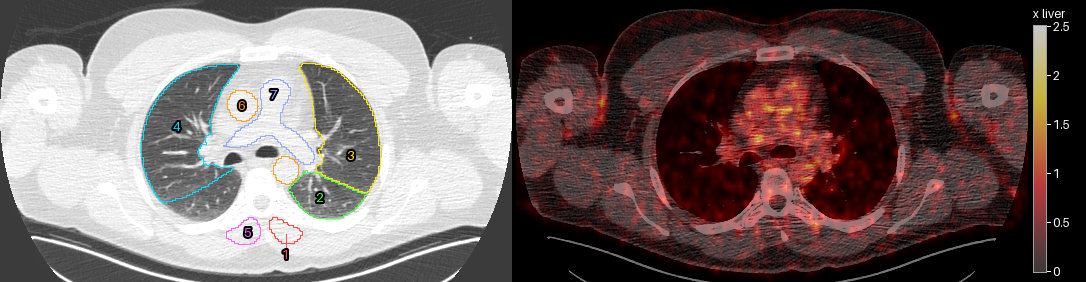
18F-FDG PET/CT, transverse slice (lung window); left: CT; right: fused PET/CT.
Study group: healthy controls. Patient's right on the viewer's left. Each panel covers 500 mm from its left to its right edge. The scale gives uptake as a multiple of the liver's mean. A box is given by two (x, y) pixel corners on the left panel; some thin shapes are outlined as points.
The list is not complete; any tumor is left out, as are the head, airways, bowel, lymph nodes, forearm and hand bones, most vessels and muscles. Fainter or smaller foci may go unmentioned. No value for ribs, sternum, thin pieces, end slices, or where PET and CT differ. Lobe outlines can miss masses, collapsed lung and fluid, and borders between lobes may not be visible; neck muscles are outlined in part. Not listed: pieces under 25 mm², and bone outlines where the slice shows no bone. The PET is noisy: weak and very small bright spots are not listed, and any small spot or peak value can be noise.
Thoracic level.
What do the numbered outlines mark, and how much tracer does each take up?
1: left paraspinal muscles, about 0.2 x liver
2: lower lobe of the left lung, about 0.3 x liver
3: upper lobe of the left lung, about 0.2 x liver
4: upper lobe of the right lung, about 0.2 x liver
5: right paraspinal muscles, about 0.3 x liver
6: aorta, about 0.9 x liver
7: pulmonary artery, about 0.8 x liver
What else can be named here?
Lower lobe of the right lung: (164, 169)-(240, 220); about 0.3 x liver
Left humerus: (464, 83)-(492, 107); about 0.2 x liver
Right humerus: (28, 89)-(56, 113); about 0.3 x liver
Left scapula: outline (417, 178) (426, 181) (426, 184) (408, 199) (395, 218) (378, 231) (372, 232) (379, 223) (392, 217) (400, 209) (406, 200) (412, 182)
Right scapula: outline (106, 182) (113, 185) (127, 214) (150, 230) (152, 232) (150, 235) (126, 217) (113, 196) (98, 189) (99, 184)
Sternum: (241, 45)-(277, 61)
Vertebrae (parts of two levels): outline (260, 168) (273, 180) (276, 204) (291, 211) (297, 223) (291, 223) (277, 213) (265, 216) (251, 213) (236, 226) (229, 226) (231, 217) (248, 204) (244, 185) (249, 173) and (264, 231)-(271, 239)
Right ribs: (154, 71)-(180, 96) and (134, 167)-(153, 206) and outline (243, 191) (245, 201) (229, 217) (225, 227) (197, 233) (184, 232) (178, 227) (216, 219)
Left ribs: (326, 54)-(354, 82) and (381, 145)-(388, 181) and outline (279, 189) (304, 213) (328, 224) (347, 219) (363, 208) (367, 208) (367, 212) (353, 226) (329, 232) (299, 223) (297, 215) (279, 201)